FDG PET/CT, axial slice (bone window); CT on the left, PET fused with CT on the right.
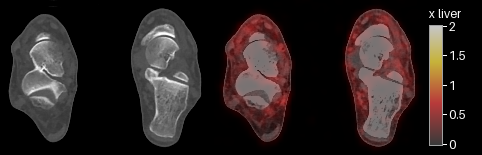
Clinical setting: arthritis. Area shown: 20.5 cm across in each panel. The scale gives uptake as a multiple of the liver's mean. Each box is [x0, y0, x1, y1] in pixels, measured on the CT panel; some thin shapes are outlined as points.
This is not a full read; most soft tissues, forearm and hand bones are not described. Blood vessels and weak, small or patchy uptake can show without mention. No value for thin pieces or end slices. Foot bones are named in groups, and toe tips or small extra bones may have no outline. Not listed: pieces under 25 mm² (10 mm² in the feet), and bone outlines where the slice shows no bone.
Ankle or foot level.
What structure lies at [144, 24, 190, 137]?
Left tarsal bones, mean uptake 0.1 times the liver's.
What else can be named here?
Right tarsal bones: [22, 33, 66, 109]; mean uptake 0.1 times the liver's